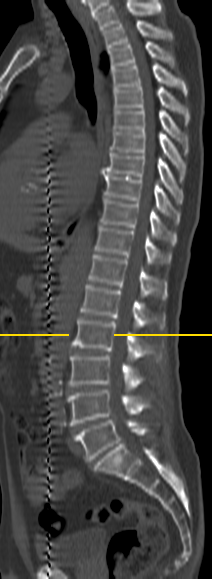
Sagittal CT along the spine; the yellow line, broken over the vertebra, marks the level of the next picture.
The line runs through the body of L2.
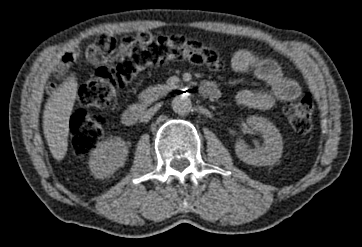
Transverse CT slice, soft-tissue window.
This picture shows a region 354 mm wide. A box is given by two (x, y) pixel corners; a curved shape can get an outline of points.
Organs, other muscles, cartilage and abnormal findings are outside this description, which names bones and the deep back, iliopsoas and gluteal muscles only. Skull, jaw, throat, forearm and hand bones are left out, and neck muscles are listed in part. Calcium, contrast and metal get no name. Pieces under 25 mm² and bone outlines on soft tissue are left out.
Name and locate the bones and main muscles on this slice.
| Structure | Location |
|---|---|
| L2 vertebra | outline (170, 119) (183, 119) (192, 124) (199, 138) (202, 162) (219, 167) (228, 174) (210, 171) (197, 177) (190, 171) (183, 175) (182, 180) (179, 175) (169, 174) (165, 180) (149, 177) (133, 182) (158, 168) (155, 138) (160, 127) |
| left deep back muscles | (190, 176)-(266, 220) |
| right deep back muscles | (100, 184)-(180, 220) |
| left psoas | (204, 130)-(231, 165) |
| right psoas | (133, 136)-(151, 169) |